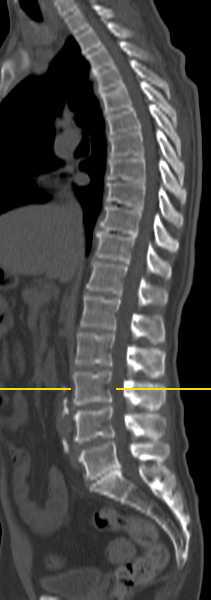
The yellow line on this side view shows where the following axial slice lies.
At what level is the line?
The line crosses the L3 vertebral body.
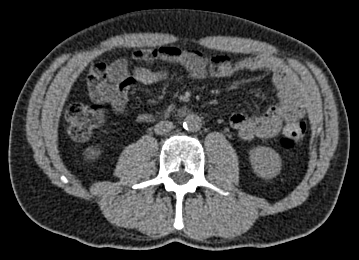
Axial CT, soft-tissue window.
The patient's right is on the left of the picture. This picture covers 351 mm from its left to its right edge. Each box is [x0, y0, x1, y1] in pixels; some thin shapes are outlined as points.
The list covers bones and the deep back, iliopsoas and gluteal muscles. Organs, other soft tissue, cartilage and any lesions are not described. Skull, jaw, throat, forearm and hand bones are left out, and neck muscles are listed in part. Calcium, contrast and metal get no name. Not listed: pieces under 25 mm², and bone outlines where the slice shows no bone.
L3 vertebra: outline 175,136 186,136 199,142 203,151 203,178 226,193 203,184 198,184 193,192 187,190 180,204 180,229 174,226 177,213 174,190 166,190 163,183 132,187 157,177 161,148 167,139. Left deep back muscles: [185, 194, 252, 236]. Right deep back muscles at [105, 191, 173, 233]. The left psoas is at [205, 134, 236, 184]. The right psoas is at [116, 137, 156, 181].